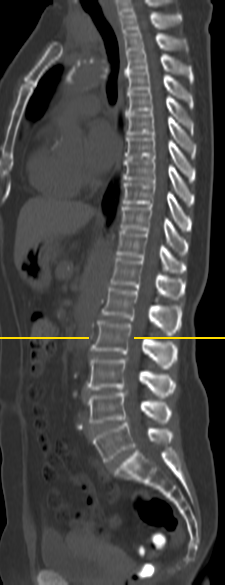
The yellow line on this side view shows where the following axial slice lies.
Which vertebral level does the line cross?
Level: L2.
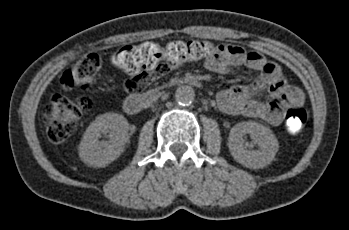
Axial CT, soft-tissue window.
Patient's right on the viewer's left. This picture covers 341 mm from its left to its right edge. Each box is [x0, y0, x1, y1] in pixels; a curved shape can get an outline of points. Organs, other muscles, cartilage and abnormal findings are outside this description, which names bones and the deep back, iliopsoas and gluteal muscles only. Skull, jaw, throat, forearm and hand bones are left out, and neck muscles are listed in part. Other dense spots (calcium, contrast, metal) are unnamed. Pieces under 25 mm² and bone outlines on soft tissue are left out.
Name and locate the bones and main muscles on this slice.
| Structure | Location |
|---|---|
| L2 vertebra | [139, 110, 215, 166] |
| left deep back muscles | [186, 165, 250, 204] |
| right deep back muscles | [108, 167, 175, 206] |
| left psoas | [202, 118, 219, 152] |
| right psoas | [139, 121, 152, 150] |